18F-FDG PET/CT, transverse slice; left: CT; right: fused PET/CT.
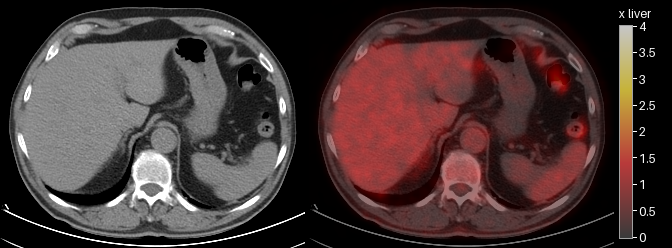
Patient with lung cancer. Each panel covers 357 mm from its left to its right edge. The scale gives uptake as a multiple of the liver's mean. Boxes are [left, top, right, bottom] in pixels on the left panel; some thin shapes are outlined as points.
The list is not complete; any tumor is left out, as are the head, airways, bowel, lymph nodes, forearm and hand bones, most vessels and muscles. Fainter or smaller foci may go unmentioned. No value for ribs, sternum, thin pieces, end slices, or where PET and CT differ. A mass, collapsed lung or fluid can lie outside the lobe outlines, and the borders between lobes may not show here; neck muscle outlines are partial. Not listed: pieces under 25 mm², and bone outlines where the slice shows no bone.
Lower chest and upper abdomen.
Structures:
- Right adrenal gland: [120, 131, 130, 151]
- Liver: [24, 38, 175, 190]; mean uptake on this slice 1.0 times the whole liver's mean
- Left lower lobe: [189, 199, 202, 205]
- Right lower lobe: outline 130,164 123,187 114,198 101,203 76,203 61,198 51,190 70,195 97,195 116,186 125,177
- Spleen: [191, 141, 276, 199]; mean uptake 0.8 times the liver's
- Stomach: [172, 36, 226, 137]; mean uptake 0.3 times the liver's
- Aorta: [150, 128, 175, 153]; mean uptake 0.8 times the liver's
- Inferior vena cava: [121, 118, 137, 130]
- Left deep back muscles: [155, 205, 209, 228]; mean uptake 0.3 times the liver's
- Right deep back muscles: [90, 203, 146, 226]; mean uptake 0.3 times the liver's
- Vertebra: [130, 154, 175, 206]; mean uptake 0.9 times the liver's
- Right ribs: [46, 50, 53, 60] and [24, 86, 30, 101] and [18, 134, 27, 156] and [107, 185, 133, 205] and [50, 195, 77, 209]
- Left ribs: [259, 54, 272, 72] and [280, 98, 285, 113] and [276, 146, 285, 166] and [170, 186, 196, 210] and [232, 196, 258, 211]